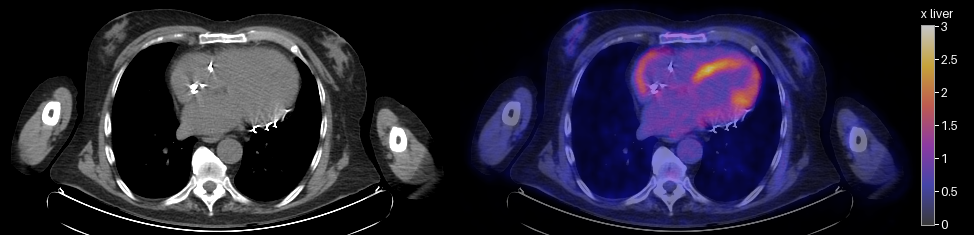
FDG PET/CT, transverse slice; left: CT; right: fused PET/CT.
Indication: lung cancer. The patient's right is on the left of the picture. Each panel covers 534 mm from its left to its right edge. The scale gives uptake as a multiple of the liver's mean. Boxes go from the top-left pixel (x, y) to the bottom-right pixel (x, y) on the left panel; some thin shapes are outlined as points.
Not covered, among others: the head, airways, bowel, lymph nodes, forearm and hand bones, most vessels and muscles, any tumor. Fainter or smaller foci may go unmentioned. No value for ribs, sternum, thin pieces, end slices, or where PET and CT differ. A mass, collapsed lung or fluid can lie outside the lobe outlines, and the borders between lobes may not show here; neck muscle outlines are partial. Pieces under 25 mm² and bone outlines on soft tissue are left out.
Chest.
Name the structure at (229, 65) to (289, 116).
Left ventricle, mean uptake 1.0 times the liver's.
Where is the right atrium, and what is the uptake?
At (171, 53) to (223, 101); mean uptake 1.0 times the liver's.
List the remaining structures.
Right ventricle: (206, 47) to (280, 82); mean uptake 0.8 times the liver's
Right deep back muscles: (178, 199) to (204, 213)
Left lower lobe: (235, 127) to (318, 201); mean uptake 0.4 times the liver's
Vertebrae (parts of two levels): (194, 150) to (224, 193) and (198, 194) to (220, 209)
Left upper lobe: (274, 59) to (319, 135); mean uptake 0.3 times the liver's
Left deep back muscles: (214, 201) to (249, 215); mean uptake 0.3 times the liver's
Right middle lobe: (113, 43) to (176, 125); mean uptake 0.3 times the liver's
Right humerus: (42, 101) to (59, 125); mean uptake 0.3 times the liver's
Left atrium: (183, 95) to (245, 134); mean uptake 0.9 times the liver's
Sternum: (199, 33) to (243, 43)
Myocardium: outline (270, 58) (282, 58) (294, 67) (299, 81) (298, 90) (291, 106) (279, 119) (255, 124) (247, 118) (272, 113) (285, 100) (290, 89) (287, 70) (278, 64) (269, 65) (228, 90) (226, 83) (250, 65); mean uptake 1.8 times the liver's
Aorta: (217, 139) to (242, 163); mean uptake 0.8 times the liver's
Left ribs: (292, 46) to (306, 63) and (318, 83) to (324, 103) and (320, 118) to (326, 137) and (311, 150) to (320, 169) and (224, 178) to (249, 203) and (278, 186) to (302, 206)
Right lower lobe: (114, 113) to (195, 197); mean uptake 0.3 times the liver's
Left humerus: (390, 127) to (405, 151); mean uptake 0.2 times the liver's
Right ribs: (112, 69) to (122, 95) and (105, 114) to (109, 135) and (106, 147) to (113, 164) and outline (192, 179) (194, 186) (184, 199) (168, 204) (163, 203) (179, 193) and (117, 180) to (134, 199)